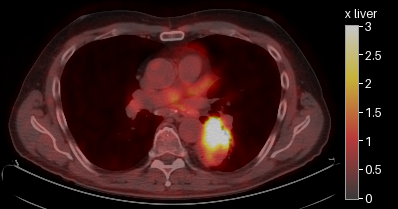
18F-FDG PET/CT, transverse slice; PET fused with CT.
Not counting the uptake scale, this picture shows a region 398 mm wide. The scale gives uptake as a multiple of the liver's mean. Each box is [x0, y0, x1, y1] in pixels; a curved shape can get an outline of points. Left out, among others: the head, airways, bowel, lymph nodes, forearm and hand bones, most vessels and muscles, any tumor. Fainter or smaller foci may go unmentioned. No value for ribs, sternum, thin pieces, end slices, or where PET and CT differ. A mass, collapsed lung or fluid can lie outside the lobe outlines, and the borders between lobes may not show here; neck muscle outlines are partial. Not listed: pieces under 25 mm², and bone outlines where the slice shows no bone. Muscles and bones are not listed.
Chest.
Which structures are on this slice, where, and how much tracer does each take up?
Left lower lobe [210, 113, 274, 172]: mean uptake 0.3 times the liver's. Right lower lobe [72, 112, 162, 170]: mean uptake 0.3 times the liver's. Right middle lobe: [91, 87, 131, 113]. Left upper lobe, [190, 35, 279, 116], mean uptake 0.2 times the liver's. Right upper lobe, [60, 35, 162, 130], mean uptake 0.2 times the liver's. Aorta, [146, 58, 174, 86] and [179, 118, 205, 143], mean uptake 0.6 times the liver's. The pulmonary artery is at [133, 87, 178, 110] and [177, 57, 199, 84], mean uptake 0.6 times the liver's.
Focal uptake in the chest, left of the midline, next to the left lower lobe and the aorta, at [202, 116, 232, 160]: peak over 3 x liver, where the scale ends.